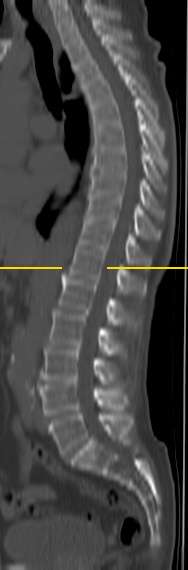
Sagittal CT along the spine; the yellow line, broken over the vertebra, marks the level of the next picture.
Level: T12.
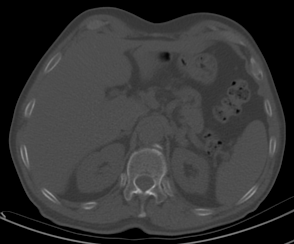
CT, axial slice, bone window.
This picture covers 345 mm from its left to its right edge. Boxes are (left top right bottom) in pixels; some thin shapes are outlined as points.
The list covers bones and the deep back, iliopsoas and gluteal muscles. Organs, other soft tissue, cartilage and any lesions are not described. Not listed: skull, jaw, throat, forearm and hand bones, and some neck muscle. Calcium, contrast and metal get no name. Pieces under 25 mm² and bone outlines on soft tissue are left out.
Anatomy:
- Part of T11: (139 212 144 216)
- T12 vertebra: (124 149 166 202)
- Left 8th rib: (265 100 271 115)
- Left 9th rib: (269 138 275 154)
- Left 10th rib: (239 185 257 203)
- Left 11th rib: (194 209 212 215)
- Left 12th rib: (164 181 172 195)
- Right 7th rib: (45 57 59 72)
- Right 8th rib: (25 99 34 116)
- Right 9th rib: (20 146 28 167)
- Right 10th rib: (42 188 57 202)
- Right 11th rib: (82 202 95 209)
- Right 12th rib: (120 175 125 186)
- Left deep back muscles: (148 201 195 226)
- Right deep back muscles: (85 197 136 220)